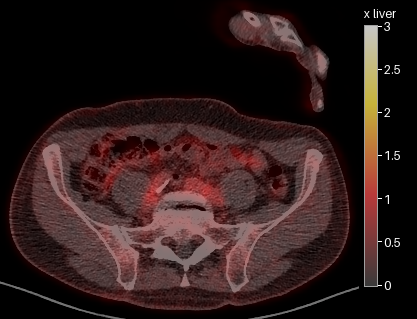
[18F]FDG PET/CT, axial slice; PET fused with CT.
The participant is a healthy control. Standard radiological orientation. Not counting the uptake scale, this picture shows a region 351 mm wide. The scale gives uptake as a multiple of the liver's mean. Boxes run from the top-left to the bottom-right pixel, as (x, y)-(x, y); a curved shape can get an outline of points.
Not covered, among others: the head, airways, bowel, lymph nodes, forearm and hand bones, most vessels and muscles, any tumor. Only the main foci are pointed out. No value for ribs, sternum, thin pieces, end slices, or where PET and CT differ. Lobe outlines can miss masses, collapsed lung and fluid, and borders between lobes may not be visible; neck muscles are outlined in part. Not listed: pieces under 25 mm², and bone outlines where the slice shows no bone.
The slice passes through the pelvis.
Anatomy and uptake:
- Left iliac artery: (208, 185)-(221, 201)
- Right iliac artery: (152, 171)-(171, 192)
- Left iliac vein: (185, 177)-(216, 202); mean uptake 0.8 times the liver's
- Right iliac vein: (145, 194)-(158, 208)
- Left deep back muscles: (191, 260)-(224, 290); mean uptake 0.3 times the liver's
- Right deep back muscles: (140, 262)-(178, 287); mean uptake 0.2 times the liver's
- Left gluteus maximus: (251, 260)-(290, 285); mean uptake 0.2 times the liver's
- Right gluteus maximus: (66, 256)-(113, 285); mean uptake 0.2 times the liver's
- Left gluteus medius: outline (322, 176) (330, 188) (330, 207) (321, 232) (267, 264) (252, 265) (252, 256) (259, 243) (308, 204); mean uptake 0.2 times the liver's
- Right gluteus medius: outline (37, 179) (44, 180) (57, 202) (102, 243) (113, 259) (113, 267) (108, 269) (89, 261) (46, 232) (32, 208) (32, 185); mean uptake 0.2 times the liver's
- Left psoas: (219, 171)-(254, 208); mean uptake 0.2 times the liver's
- Left iliacus: outline (299, 168) (301, 190) (298, 198) (278, 215) (261, 221) (249, 219) (249, 214) (269, 202) (291, 201); mean uptake 0.2 times the liver's
- Right psoas: (112, 173)-(150, 210); mean uptake 0.2 times the liver's
- Right iliacus: outline (71, 189) (83, 199) (105, 206) (121, 219) (108, 222) (95, 218) (72, 198); mean uptake 0.2 times the liver's
- Left ilium: outline (312, 148) (319, 151) (322, 158) (311, 192) (293, 212) (254, 242) (245, 265) (247, 281) (234, 292) (226, 278) (226, 256) (242, 238) (248, 223) (270, 222) (296, 202) (302, 190) (306, 154); mean uptake 0.4 times the liver's
- Right ilium: outline (51, 143) (59, 146) (62, 181) (70, 198) (91, 219) (121, 228) (119, 232) (124, 241) (138, 253) (136, 278) (131, 289) (125, 289) (117, 281) (117, 263) (105, 243) (55, 193) (43, 159) (43, 149); mean uptake 0.4 times the liver's
- Sacrum: (122, 208)-(245, 270); mean uptake 0.4 times the liver's
- Vertebra: (163, 191)-(204, 202)